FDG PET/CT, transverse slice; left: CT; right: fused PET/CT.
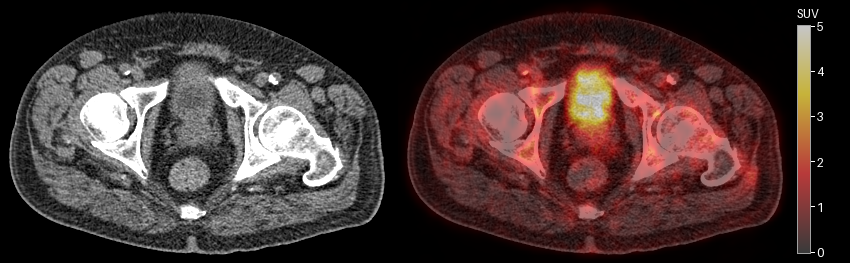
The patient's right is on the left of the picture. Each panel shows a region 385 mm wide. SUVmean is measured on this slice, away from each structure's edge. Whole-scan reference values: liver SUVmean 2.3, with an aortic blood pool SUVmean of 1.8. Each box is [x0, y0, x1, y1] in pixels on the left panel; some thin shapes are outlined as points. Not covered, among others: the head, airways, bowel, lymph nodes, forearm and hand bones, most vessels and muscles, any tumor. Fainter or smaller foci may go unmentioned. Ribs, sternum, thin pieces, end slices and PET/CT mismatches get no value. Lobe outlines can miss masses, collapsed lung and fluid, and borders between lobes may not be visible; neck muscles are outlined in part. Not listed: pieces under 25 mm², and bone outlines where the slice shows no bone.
Pelvis.
On this slice:
Urinary bladder: [169, 62, 215, 119]; peak over SUV 5, where the scale ends
Left femoral artery: [269, 73, 280, 84]
Right external iliac or femoral artery: [120, 63, 129, 73]
Left femoral vein: [255, 73, 268, 85]
Right external iliac or femoral vein: [130, 66, 143, 79]
Left gluteus maximus: [212, 180, 354, 233]; SUVmean about 0.6
Right gluteus maximus: [40, 159, 166, 232]; SUVmean about 0.5
Right gluteus medius: [32, 96, 63, 153]; SUVmean about 1.0
Right gluteus minimus: [58, 117, 77, 142]
Left iliopsoas: [278, 82, 317, 122]; SUVmean about 0.9
Right iliopsoas: [89, 65, 120, 85]; SUVmean about 0.7
Left acetabulum, superior pubic ramus and ischium: outline 209,77 225,77 265,105 254,120 253,133 279,153 276,162 239,181 234,179 244,158 244,114 221,98 217,88 207,79; SUVmean about 1.5
Right hip bone around the acetabulum: outline 163,82 168,82 166,95 149,108 143,119 139,145 146,170 143,178 93,143 120,136 127,125 127,133 132,129 135,111 121,96 121,91 130,86 148,88; SUVmean about 1.6
Coccyx or lowest sacrum: [180, 205, 203, 218]
Left femur: [258, 105, 342, 185]; SUVmean about 1.1
Right femur: [80, 92, 129, 142]; SUVmean about 0.8
On PET there is increased uptake at [176, 75, 210, 118], in or next to the urinary bladder (peak over SUV 5, where the scale ends).